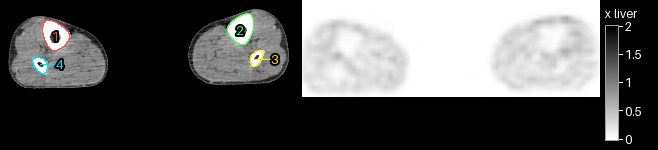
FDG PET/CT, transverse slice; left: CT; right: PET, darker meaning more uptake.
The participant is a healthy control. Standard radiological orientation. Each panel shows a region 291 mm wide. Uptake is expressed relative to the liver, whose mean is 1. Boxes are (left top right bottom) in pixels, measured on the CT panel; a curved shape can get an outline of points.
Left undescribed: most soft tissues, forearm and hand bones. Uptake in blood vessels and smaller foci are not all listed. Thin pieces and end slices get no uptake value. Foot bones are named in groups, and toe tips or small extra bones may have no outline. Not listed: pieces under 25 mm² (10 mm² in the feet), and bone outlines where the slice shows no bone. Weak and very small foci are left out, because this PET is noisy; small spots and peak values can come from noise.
The slice passes through the lower legs.
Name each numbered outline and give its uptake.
1: right tibia, mean uptake 0.2 times the liver's
2: left tibia, mean uptake 0.2 times the liver's
3: left fibula
4: right fibula